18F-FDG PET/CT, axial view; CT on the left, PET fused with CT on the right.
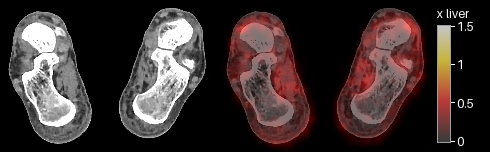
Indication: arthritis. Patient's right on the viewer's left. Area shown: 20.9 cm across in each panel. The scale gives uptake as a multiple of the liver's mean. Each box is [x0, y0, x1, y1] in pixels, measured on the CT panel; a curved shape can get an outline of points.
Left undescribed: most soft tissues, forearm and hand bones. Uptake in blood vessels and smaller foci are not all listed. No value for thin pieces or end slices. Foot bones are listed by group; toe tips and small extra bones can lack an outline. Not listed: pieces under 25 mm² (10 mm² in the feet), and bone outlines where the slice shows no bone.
The slice passes through the ankles or feet.
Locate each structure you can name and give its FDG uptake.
Outlined structures:
- Left tarsal bones: [132, 19, 194, 123]; mean uptake 0.1 times the liver's
- Right tarsal bones: [20, 21, 74, 126]; mean uptake 0.1 times the liver's